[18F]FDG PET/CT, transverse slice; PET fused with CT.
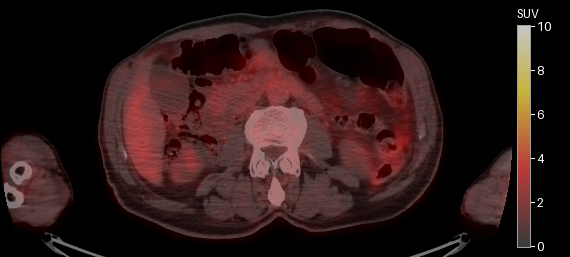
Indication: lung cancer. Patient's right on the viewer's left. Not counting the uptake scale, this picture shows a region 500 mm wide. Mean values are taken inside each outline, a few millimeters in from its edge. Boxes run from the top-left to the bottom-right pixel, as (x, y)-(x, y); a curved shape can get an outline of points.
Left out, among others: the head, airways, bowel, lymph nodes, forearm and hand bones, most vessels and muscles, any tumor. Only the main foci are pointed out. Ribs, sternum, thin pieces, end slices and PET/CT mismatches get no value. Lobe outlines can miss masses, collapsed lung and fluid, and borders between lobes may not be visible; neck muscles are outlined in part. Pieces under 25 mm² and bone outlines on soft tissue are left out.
Abdominal level.
| Structure | Location | Uptake |
|---|---|---|
| gallbladder | (149, 65)-(188, 115) | SUVmean 1.1 |
| left kidney | (338, 139)-(370, 175) | - |
| right kidney | (172, 162)-(202, 184) | - |
| liver | (123, 55)-(165, 184) | SUVmean 2.3 |
| pancreas | (232, 86)-(240, 91) | - |
| aorta | (268, 83)-(288, 104) | SUVmean 2.2 |
| inferior vena cava | (237, 100)-(254, 111) | - |
| left deep back muscles | (285, 173)-(347, 216) | SUVmean 0.8 |
| right deep back muscles | (208, 177)-(266, 218) | SUVmean 0.8 |
| left psoas | (306, 118)-(330, 159) | SUVmean 0.8 |
| right psoas | (219, 126)-(242, 165) | SUVmean 0.8 |
| vertebrae (parts of two levels) | (245, 106)-(305, 176) and (280, 159)-(291, 172) and (257, 160)-(268, 176) and (268, 179)-(283, 204) | SUVmean 1.6 |